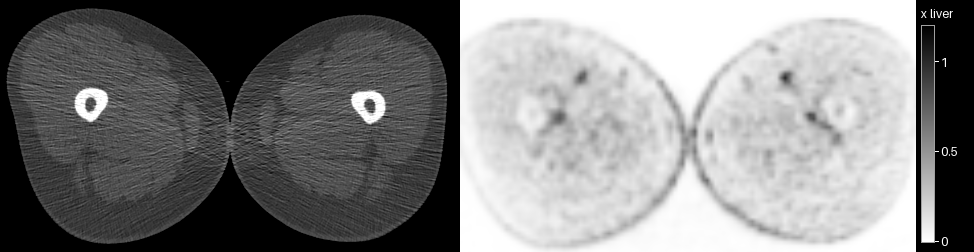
18F-FDG PET/CT, transverse slice (bone window); CT on the left, PET in inverted gray scale on the right.
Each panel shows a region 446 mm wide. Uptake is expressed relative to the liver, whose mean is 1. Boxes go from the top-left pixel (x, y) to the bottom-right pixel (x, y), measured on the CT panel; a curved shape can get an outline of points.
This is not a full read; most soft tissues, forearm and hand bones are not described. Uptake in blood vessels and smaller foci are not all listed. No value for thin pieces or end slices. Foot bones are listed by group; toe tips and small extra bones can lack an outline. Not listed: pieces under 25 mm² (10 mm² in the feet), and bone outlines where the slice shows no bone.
Thigh level.
[{"structure": "left femur", "location": "(350, 89) to (386, 124)", "uptake": "about 0.2 x liver"}, {"structure": "right femur", "location": "(73, 86) to (108, 122)", "uptake": "about 0.3 x liver"}]